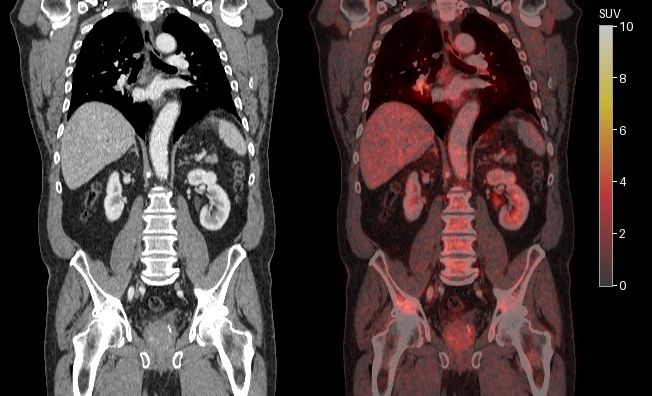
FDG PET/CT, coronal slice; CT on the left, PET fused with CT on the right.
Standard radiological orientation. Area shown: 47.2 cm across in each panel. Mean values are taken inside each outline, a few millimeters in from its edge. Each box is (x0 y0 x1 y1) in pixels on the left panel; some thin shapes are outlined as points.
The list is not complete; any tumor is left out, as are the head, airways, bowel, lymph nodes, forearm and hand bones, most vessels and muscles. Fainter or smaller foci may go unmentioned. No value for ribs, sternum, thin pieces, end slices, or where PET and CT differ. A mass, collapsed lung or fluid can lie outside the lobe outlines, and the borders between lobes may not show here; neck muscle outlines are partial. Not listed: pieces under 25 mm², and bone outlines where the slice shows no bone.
The plane lies in the middle of the trunk.
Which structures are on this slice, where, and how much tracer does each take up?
Left adrenal gland at (178 160 187 166). Right adrenal gland at (129 143 138 157). Left kidney, (187 169 229 230), SUVmean 2.5. Right kidney, (103 173 123 220), SUVmean 2.1. Liver (60 103 134 189): SUVmean 2.1. Left lower lobe, (173 77 238 142), SUVmean 0.6. The right lower lobe is at outline 114,79 116,80 111,84 108,92 110,97 122,103 127,103 128,101 131,101 133,105 135,103 135,110 138,113 146,111 145,115 150,118 144,128 143,138 116,106 97,98 84,100 75,107 68,117 73,89 72,84 109,84, SUVmean 0.5. The right middle lobe is at (100 81 110 83). Left upper lobe (162 15 227 82): SUVmean 0.6. Right upper lobe (73 13 142 83) and (121 68 127 72): SUVmean 0.5. Pancreas at (204 154 217 164). The spleen is at (211 118 245 155). Left atrium: (144 83 161 98). The aorta is at (149 101 177 179) and (156 34 175 52), SUVmean 1.7. The right iliac artery is at (128 287 132 299). Right iliac vein at (135 289 137 296) and (136 280 138 286). Portal and splenic vein: (195 152 205 160). Pulmonary artery (167 54 187 67): SUVmean 1.4. Left gluteus medius (237 261 259 324): SUVmean 0.9. The right gluteus medius is at (54 268 78 339), SUVmean 0.8. The left gluteus minimus is at (225 278 242 326), SUVmean 0.9. Right gluteus minimus, (74 276 91 329), SUVmean 0.8. The left iliopsoas is at (176 197 227 290), SUVmean 1.0. The right iliopsoas is at (89 199 142 296), SUVmean 1.0. Left ilium and acetabulum, outline 234,244 240,244 241,249 244,251 244,256 234,268 226,285 222,303 227,312 224,318 211,316 200,326 198,324 195,327 195,333 198,336 199,334 198,337 202,342 198,342 195,339 190,341 189,332 198,303 195,291 196,289 207,291 219,281 227,267 228,251, SUVmean 1.4. Left inferior pubic (ischiopubic) ramus (172 351 181 369): SUVmean 0.9. The right ilium and acetabulum are at outline 77,250 83,251 89,273 97,284 106,293 117,298 130,327 130,341 127,339 123,327 121,329 111,320 96,320 93,316 92,312 95,306 86,280 76,267 72,264 70,266 70,261, SUVmean 1.6. Right inferior pubic (ischiopubic) ramus, (140 351 148 367), SUVmean 1.1. Sacrum at (145 278 172 284). The left clavicle is at (193 0 204 5). Right clavicle: (83 0 96 5). The left femur is at (198 313 252 395), SUVmean 0.9. The right femur is at (73 317 122 395), SUVmean 0.8. Left humerus (219 0 246 16): SUVmean 0.4. Right humerus (41 0 70 22): SUVmean 0.4. Left scapula, (220 11 241 27) and (202 0 212 12) and (249 79 251 87), SUVmean 1.1. Right scapula (51 17 69 29) and (78 0 86 12): SUVmean 1.0. The vertebrae (parts of 8 levels) are at (137 0 157 3) and (137 4 156 16) and (144 17 152 20) and (152 186 161 189) and (145 191 172 211) and (144 216 176 234) and (142 236 176 254) and (141 257 177 275), SUVmean 2.8. The right ribs are at (101 9 111 16) and (82 24 91 33) and (74 41 81 48) and (68 54 75 63) and (65 68 71 76) and (65 83 70 93) and (63 99 69 112) and (57 124 62 138) and (53 152 58 162) and (56 180 60 192). The left ribs are at (159 2 166 10) and (178 8 189 16) and (199 24 207 31) and (213 39 219 46) and (220 53 226 61) and (225 66 230 74) and (231 81 237 91) and (235 98 240 108) and (242 118 247 130) and (249 143 252 155) and (248 175 254 183).
On PET there is increased uptake at (213 216 215 219) and (214 193 218 198), in or next to the left kidney (brightest of these: peak SUV 4.7 in this picture).
A focus of increased uptake lies in the chest, right of the midline, next to the right lower lobe, at (115 81 129 97); peak SUV 4.7 in this picture. Focal uptake in the chest, near the midline, at (141 69 149 76): peak SUV 3.2 in this picture.